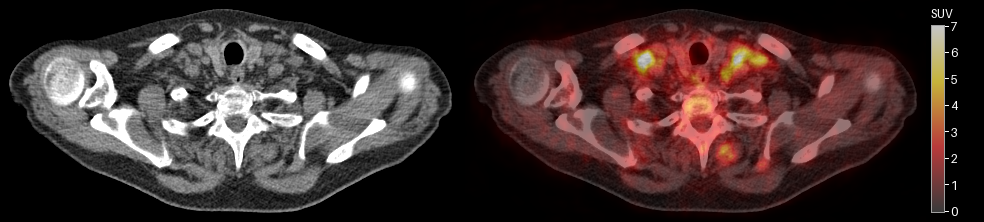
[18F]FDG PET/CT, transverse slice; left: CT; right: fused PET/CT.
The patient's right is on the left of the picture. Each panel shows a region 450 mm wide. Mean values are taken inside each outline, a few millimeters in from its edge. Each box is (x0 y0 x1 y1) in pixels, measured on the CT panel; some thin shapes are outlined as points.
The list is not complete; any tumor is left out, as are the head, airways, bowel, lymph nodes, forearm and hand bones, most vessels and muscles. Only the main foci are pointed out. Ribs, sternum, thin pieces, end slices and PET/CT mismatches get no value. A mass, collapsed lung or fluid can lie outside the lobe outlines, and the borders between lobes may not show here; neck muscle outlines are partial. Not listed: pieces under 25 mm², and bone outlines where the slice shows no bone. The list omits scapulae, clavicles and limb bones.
Lower neck and top of the chest.
Outlined structures:
Left deep back muscles: (245 135 275 171)
Right deep back muscles: (199 138 232 174); SUVmean 1.3
Vertebrae (parts of two levels): (217 90 252 114) and outline 219,113 222,113 224,125 233,133 242,132 251,117 273,127 270,131 254,132 245,141 238,171 231,144 215,134 207,134; SUVmean 3.1
Right ribs: (172 88 187 100) and (206 93 217 100) and (192 111 214 126) and (162 119 188 134)
Left ribs: (254 90 295 102) and (262 113 300 126)
Focal uptake in the lower neck, right of the midline, at (168 50 195 74): peak above SUV 7, the top of the scale. A focus of increased uptake lies in the lower neck, left of the midline, at (256 47 301 79); peak above SUV 7, the top of the scale. A focus of increased uptake lies in the left deep back muscles, at (256 146 262 154); peak SUV 4.2 in this picture.